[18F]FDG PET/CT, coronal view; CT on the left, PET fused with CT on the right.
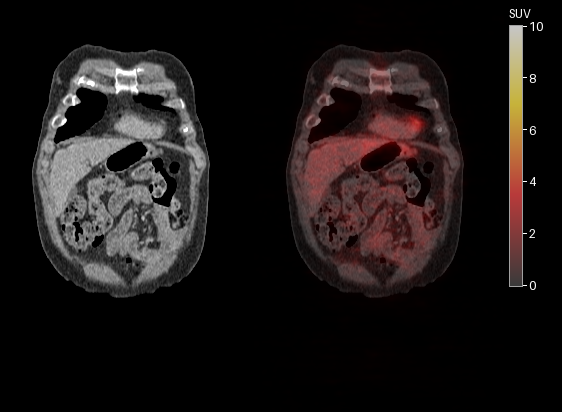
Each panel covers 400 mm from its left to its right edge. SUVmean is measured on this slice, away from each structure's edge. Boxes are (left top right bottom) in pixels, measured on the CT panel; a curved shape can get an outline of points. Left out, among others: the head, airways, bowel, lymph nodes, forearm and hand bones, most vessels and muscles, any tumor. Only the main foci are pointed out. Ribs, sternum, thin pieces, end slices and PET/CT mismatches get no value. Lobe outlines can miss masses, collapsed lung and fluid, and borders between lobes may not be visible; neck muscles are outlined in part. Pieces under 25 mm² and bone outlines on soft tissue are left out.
The plane lies in the front part of the trunk.
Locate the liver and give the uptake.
Outline 105,139 128,139 132,141 118,151 109,154 97,164 90,164 89,162 90,169 88,173 71,187 71,190 67,193 62,211 56,214 54,212 56,204 50,190 50,174 54,155 59,150 66,150 76,140; SUVmean 1.8.
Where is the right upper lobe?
At (78 90 104 102).
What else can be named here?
Gallbladder: (68 185 76 196)
Sternum: (114 67 136 91)
Right rib: (64 96 70 102)
Right middle lobe: (54 101 105 141); SUVmean 0.3
Stomach: (105 142 156 171); SUVmean 0.8
Right ventricle: (117 114 160 138); SUVmean 1.7
Left upper lobe: (143 97 158 108)